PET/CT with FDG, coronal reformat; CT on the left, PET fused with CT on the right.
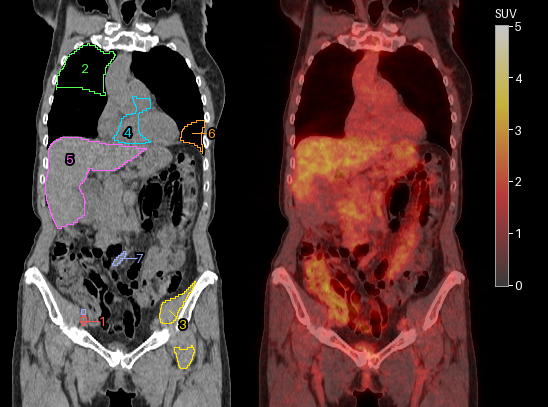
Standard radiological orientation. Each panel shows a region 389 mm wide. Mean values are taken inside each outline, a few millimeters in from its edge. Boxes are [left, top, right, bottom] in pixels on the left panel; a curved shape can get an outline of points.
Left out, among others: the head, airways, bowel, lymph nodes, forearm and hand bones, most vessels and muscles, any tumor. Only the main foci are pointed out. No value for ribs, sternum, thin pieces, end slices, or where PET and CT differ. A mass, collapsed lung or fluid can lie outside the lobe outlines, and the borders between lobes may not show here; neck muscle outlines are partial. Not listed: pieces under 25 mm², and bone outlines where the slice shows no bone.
The plane lies in the front part of the trunk.
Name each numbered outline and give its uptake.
1: right external iliac or femoral vein
2: right upper lobe, SUVmean 0.4
3: left iliopsoas, SUVmean 0.9
4: right ventricle, SUVmean 1.7
5: liver, SUVmean 2.2
6: left lower lobe, SUVmean 0.2
7: right iliac or femoral artery
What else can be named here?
Urinary bladder: [107, 341, 125, 350]; peak SUV 2.4 in this picture
Right lower lobe: [47, 124, 96, 145]; SUVmean 0.9
Right middle lobe: [47, 88, 105, 134]; SUVmean 0.4
Left upper lobe: [132, 47, 202, 130]; SUVmean 0.4
Pancreas: [101, 176, 120, 218] and [139, 163, 153, 175]; SUVmean 1.9
Stomach: [144, 146, 171, 168]; SUVmean 2.1
Myocardium: outline 151,107 171,114 174,118 179,134 172,142 151,142 141,134 139,130 139,114; SUVmean 1.5
Right atrium: [97, 99, 120, 138]; SUVmean 1.5
Left ventricle: [147, 114, 174, 140]; SUVmean 1.6
Aorta: [106, 56, 130, 106] and [127, 191, 138, 218] and [134, 225, 139, 235]; SUVmean 1.8
Left external iliac or femoral artery: [153, 317, 158, 322]
Left external iliac or femoral vein: [151, 323, 157, 329]
Pulmonary artery: [129, 77, 149, 97]; SUVmean 1.6
Left gluteus medius: [202, 293, 216, 327]; SUVmean 0.8
Right gluteus medius: [22, 294, 33, 335]; SUVmean 0.8
Left gluteus minimus: [194, 291, 206, 333]; SUVmean 0.8
Right gluteus minimus: [32, 285, 44, 335]; SUVmean 0.9
Right iliopsoas: [49, 285, 79, 323] and [46, 349, 64, 368]; SUVmean 1.0
Left hip bone: outline 162,328 168,328 169,330 169,337 166,342 139,355 130,368 121,367 121,354 131,353 149,338 154,330 161,330; SUVmean 1.6
Left ilium: outline 205,270 213,272 216,278 213,279 213,282 208,282 200,289 187,322 181,327 176,327 178,317 189,294; SUVmean 1.4
Right hip bone: outline 31,266 35,266 44,279 61,315 62,322 69,328 70,326 82,328 104,349 111,353 117,353 117,359 119,360 117,365 111,367 100,353 95,352 89,346 74,342 63,333 58,323 53,322 39,287 31,280 30,282 26,280 25,272; SUVmean 1.5
Left clavicle: [136, 24, 149, 33]
Right clavicle: [105, 23, 119, 35]; SUVmean 1.5
Sternum: [109, 30, 144, 50]
Right ribs: [90, 36, 100, 44] and [74, 43, 81, 48] and [60, 56, 65, 65] and [52, 75, 56, 83] and [49, 96, 52, 104] and [43, 114, 46, 123] and [43, 135, 47, 145] and [43, 158, 46, 166] and [40, 174, 44, 183]
Left ribs: [153, 38, 157, 44] and [167, 43, 175, 50] and [186, 58, 189, 67] and [196, 77, 199, 85] and [201, 96, 205, 104] and [205, 113, 208, 121] and [203, 137, 207, 147] and [203, 158, 207, 168] and [203, 180, 208, 190]